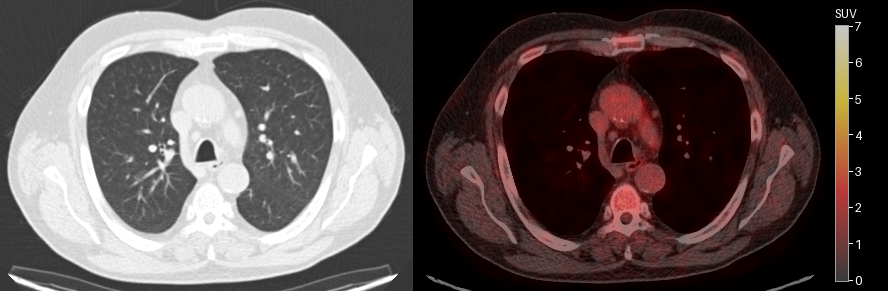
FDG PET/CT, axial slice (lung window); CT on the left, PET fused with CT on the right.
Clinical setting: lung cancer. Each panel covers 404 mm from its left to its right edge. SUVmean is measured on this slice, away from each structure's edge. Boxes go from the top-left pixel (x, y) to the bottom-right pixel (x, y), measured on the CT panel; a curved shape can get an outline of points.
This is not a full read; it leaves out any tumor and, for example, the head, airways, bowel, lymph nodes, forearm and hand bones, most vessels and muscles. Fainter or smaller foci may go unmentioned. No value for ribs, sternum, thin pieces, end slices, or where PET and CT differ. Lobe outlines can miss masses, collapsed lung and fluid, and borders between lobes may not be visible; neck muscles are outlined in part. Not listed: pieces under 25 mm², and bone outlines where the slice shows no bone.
Chest.
| Structure | Location | Uptake |
|---|---|---|
| left lower lobe | (236, 177) to (307, 230) | SUVmean 0.4 |
| right lower lobe | (161, 218) to (177, 232) | - |
| left upper lobe | (213, 48) to (332, 203) | SUVmean 0.4 |
| right upper lobe | (87, 51) to (197, 233) | SUVmean 0.4 |
| aorta | (182, 85) to (224, 123) and (218, 162) to (247, 192) | SUVmean 1.8 |
| left deep back muscles | (216, 233) to (250, 257) | SUVmean 0.8 |
| right deep back muscles | (173, 233) to (206, 258) | SUVmean 0.8 |
| left scapula | outline (367, 145) (374, 148) (375, 155) (355, 178) (345, 204) (327, 224) (323, 225) (346, 198) (349, 181) (360, 168) | - |
| right scapula | outline (49, 166) (55, 167) (64, 180) (69, 206) (76, 216) (91, 228) (97, 241) (69, 210) (61, 185) (44, 173) | - |
| sternum | (192, 34) to (227, 52) | - |
| vertebrae (parts of two levels) | (181, 185) to (237, 237) and (208, 247) to (214, 258) | SUVmean 2.3 |
| right ribs | (101, 47) to (127, 64) and (78, 88) to (89, 115) and outline (82, 147) (89, 154) (100, 191) (100, 207) (106, 217) (138, 238) (158, 245) (163, 243) (160, 247) (139, 249) (131, 246) (108, 226) (85, 181) | - |
| left ribs | (305, 54) to (329, 78) and (333, 111) to (343, 141) and outline (327, 181) (320, 207) (303, 229) (274, 243) (262, 240) (294, 224) and (225, 204) to (231, 215) | - |